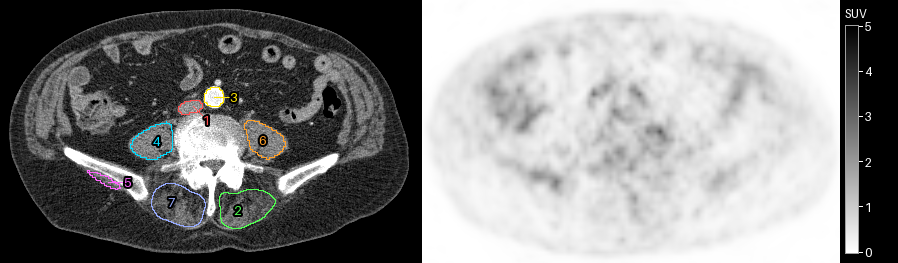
[18F]FDG PET/CT, axial view; left: CT; right: PET, darker meaning more uptake.
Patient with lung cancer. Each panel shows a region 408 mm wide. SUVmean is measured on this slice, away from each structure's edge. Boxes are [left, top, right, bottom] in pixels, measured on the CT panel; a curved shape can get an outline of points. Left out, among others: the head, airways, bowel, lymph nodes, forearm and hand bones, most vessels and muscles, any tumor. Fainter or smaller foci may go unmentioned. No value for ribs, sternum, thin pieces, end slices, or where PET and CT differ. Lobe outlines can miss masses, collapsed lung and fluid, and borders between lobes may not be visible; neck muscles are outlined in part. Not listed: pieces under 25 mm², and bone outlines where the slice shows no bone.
Level of the iliac crests.
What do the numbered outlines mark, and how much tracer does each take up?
1: IVC, mean SUV 1.2
2: left paraspinal muscles, mean SUV 0.6
3: aorta, mean SUV 1.7
4: right psoas muscle, mean SUV 0.7
5: right gluteus medius
6: left psoas muscle, mean SUV 0.8
7: right paraspinal muscles, mean SUV 0.6
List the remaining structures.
Left iliac bone: outline 332,153 337,153 336,162 325,171 312,175 286,194 278,188 281,176; mean SUV 1.1
Right iliac bone: outline 64,147 140,176 148,194 145,199 135,199 125,186 109,175 70,159; mean SUV 1.6
Vertebrae (parts of two levels): outline 206,127 212,129 205,133 210,141 223,147 230,143 236,146 236,157 243,164 239,188 238,181 229,172 217,176 211,214 207,214 209,186 205,171 193,175 189,185 179,168 163,169 166,164 180,160 178,132 182,132 183,143 191,146 192,135 202,133 and [246, 164, 262, 171] and [190, 172, 206, 188] and [220, 173, 236, 188]; mean SUV 1.2